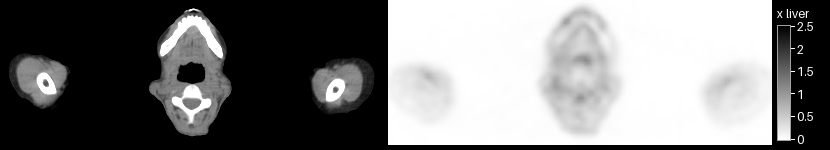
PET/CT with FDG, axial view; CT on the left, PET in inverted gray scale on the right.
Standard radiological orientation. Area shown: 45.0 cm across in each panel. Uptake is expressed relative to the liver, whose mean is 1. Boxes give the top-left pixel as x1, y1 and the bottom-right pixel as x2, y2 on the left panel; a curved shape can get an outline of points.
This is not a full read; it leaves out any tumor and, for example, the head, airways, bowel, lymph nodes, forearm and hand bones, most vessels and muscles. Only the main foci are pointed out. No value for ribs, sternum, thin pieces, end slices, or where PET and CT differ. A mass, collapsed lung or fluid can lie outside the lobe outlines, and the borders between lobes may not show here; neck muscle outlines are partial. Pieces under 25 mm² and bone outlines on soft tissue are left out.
Level of the middle cervical spine.
Left humerus x1=327 y1=78 x2=345 y2=100: about 0.5 x liver. The right humerus is at x1=37 y1=72 x2=54 y2=93, about 0.5 x liver. Cervical vertebrae (parts of two levels) at x1=184 y1=85 x2=199 y2=97 and outline 198,96 200,96 203,100 208,99 210,103 207,107 200,109 192,116 192,122 188,122 187,113 180,106 174,104 172,99 174,97 179,98 182,104 187,109 193,110 197,108 202,102 202,99.